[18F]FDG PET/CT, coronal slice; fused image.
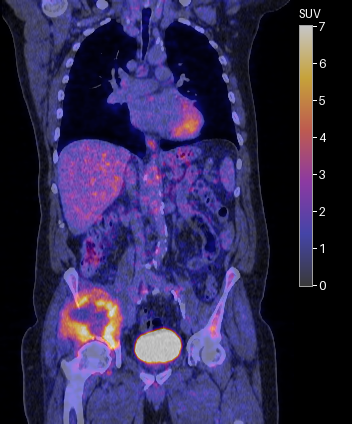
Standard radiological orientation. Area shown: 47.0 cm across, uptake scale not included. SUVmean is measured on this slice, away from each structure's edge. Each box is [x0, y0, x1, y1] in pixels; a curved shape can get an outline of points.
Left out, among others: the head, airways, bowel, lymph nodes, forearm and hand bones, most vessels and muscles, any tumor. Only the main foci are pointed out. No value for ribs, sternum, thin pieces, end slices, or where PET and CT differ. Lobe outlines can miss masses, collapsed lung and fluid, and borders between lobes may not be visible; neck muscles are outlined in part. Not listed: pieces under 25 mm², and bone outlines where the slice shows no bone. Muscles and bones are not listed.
The plane lies in the middle of the trunk.
Bladder [135, 332, 180, 365]: peak above the display maximum of SUV 7. Liver [57, 139, 130, 234]: mean SUV 2.4. Lower lobe of the left lung outline 208,113 219,114 233,126 237,147 227,138 204,138 199,142 185,143 170,149 162,149 160,141 184,143 199,137 204,127 204,114: mean SUV 0.3, well below the liver. Lower lobe of the right lung, [57, 98, 144, 157], mean SUV 0.3, well below the liver. Middle lobe of the right lung [82, 96, 122, 113]: mean SUV 0.6, well below the liver. Upper lobe of the left lung, [165, 23, 231, 123], mean SUV 0.4, well below the liver. Upper lobe of the right lung [65, 21, 135, 98]: mean SUV 0.3, well below the liver. Pancreas at [173, 167, 182, 179]. Spleen [220, 158, 234, 192]: mean SUV 1.8, below the liver. Stomach with its contents, [163, 146, 200, 166], mean SUV 2.2, similar to the liver. Left lobe of the thyroid [151, 2, 161, 22]: mean SUV 1.4, below the liver. Right lobe of the thyroid: [134, 6, 141, 20]. Heart muscle, [170, 99, 203, 140], mean SUV 3.1, above the liver. Left atrium, [132, 92, 178, 130], mean SUV 1.5, below the liver. The left ventricle is at [173, 107, 191, 128], mean SUV 2.7, similar to the liver. Aorta [143, 156, 166, 260] and [147, 49, 166, 63]: mean SUV 1.9, below the liver. Left iliac artery: outline 167,283 172,283 175,285 178,294 181,296 184,304 184,316 177,298 174,297. The left iliac vein is at [143, 270, 170, 297] and [180, 317, 189, 333], mean SUV 1.5, below the liver. The right iliac vein is at [127, 270, 142, 325], mean SUV 1.5, below the liver. IVC at [129, 212, 144, 265] and [124, 165, 135, 196]. Portal or splenic vein at [167, 173, 172, 179]. Pulmonary artery [117, 77, 156, 98] and [156, 66, 169, 80]: mean SUV 1.3, below the liver.
There is a focus of increased uptake at the edge of the right iliac bone (SUV up to 6.5 here), at [73, 295, 90, 307].
There is also increased uptake at [93, 298, 120, 348], [62, 311, 94, 342] and [62, 328, 65, 333] (brightest of these: peak above the display maximum of SUV 7).